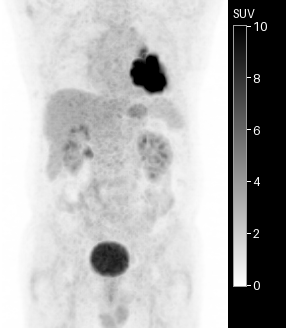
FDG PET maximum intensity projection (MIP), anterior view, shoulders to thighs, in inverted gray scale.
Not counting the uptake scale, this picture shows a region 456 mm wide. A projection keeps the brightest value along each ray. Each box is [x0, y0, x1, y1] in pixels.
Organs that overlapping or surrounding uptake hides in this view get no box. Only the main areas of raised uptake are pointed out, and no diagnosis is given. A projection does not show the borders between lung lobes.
The liver is at [43, 88, 134, 180], projected value about SUV 2.9. Spleen, [135, 95, 184, 130], projected value about SUV 2.1. The right kidney is at [54, 113, 94, 172], peak SUV 6.1 in this picture. Left kidney [131, 126, 174, 183]: peak SUV 6.0 in this picture. Urinary bladder [89, 240, 130, 279]: peak SUV 9.0 in this picture.
An area of increased uptake lies in the chest, left of the midline, covering [128, 44, 168, 96]; peak above SUV 10, the top of the scale.